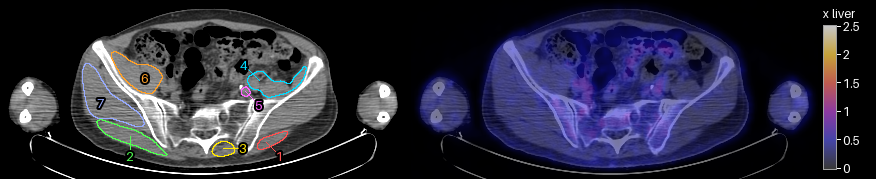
PET/CT with FDG, axial slice; left: CT; right: fused PET/CT.
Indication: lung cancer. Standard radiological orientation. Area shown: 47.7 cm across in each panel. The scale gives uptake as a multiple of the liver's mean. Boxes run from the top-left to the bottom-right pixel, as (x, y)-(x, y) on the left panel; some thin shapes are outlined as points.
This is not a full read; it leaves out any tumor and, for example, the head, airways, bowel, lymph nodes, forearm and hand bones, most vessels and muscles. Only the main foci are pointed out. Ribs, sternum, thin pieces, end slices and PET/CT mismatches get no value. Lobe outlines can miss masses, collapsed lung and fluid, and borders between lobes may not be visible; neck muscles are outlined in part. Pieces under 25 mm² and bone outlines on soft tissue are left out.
Pelvic level.
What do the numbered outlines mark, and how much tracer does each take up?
1: left gluteus maximus
2: right gluteus maximus, mean uptake 0.3 times the liver's
3: left deep back muscles, mean uptake 0.4 times the liver's
4: left iliopsoas, mean uptake 0.3 times the liver's
5: left iliac vein
6: right iliopsoas, mean uptake 0.3 times the liver's
7: right gluteus medius, mean uptake 0.3 times the liver's
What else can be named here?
Right iliac vein: (163, 85)-(174, 90)
Right deep back muscles: (175, 143)-(201, 157); mean uptake 0.4 times the liver's
Left gluteus medius: (263, 75)-(325, 132); mean uptake 0.2 times the liver's
Right gluteus minimus: outline (92, 55) (97, 57) (125, 97) (117, 94) (106, 85) (91, 60)
Left ilium: outline (313, 56) (321, 60) (322, 66) (309, 83) (268, 114) (251, 148) (242, 153) (237, 140) (251, 117) (253, 100) (280, 99) (290, 94) (304, 80); mean uptake 0.5 times the liver's
Right ilium: outline (99, 41) (118, 74) (136, 90) (158, 100) (157, 105) (166, 132) (165, 147) (155, 139) (140, 108) (118, 86) (94, 51) (92, 47); mean uptake 0.6 times the liver's
Sacrum: (159, 100)-(251, 152); mean uptake 0.5 times the liver's